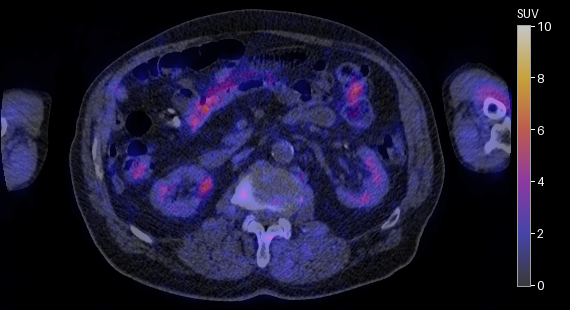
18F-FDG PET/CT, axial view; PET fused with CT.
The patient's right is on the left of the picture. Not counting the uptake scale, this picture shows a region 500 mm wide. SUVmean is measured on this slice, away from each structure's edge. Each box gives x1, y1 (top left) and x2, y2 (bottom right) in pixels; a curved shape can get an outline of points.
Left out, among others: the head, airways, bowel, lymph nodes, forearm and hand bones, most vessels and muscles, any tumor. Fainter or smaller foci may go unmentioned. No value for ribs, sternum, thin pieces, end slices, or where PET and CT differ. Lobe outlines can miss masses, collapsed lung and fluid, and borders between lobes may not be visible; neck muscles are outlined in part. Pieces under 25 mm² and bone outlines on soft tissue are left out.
Abdomen.
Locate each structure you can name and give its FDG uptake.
The left kidney is at x1=335 y1=146 x2=388 y2=206, SUVmean about 2.6. The right kidney is at x1=149 y1=166 x2=205 y2=217, SUVmean about 2.2. The pancreas is at x1=223 y1=130 x2=250 y2=149, SUVmean about 1.8. Aorta, x1=271 y1=139 x2=293 y2=162, SUVmean about 1.2. The inferior vena cava is at x1=232 y1=150 x2=250 y2=162. The left deep back muscles are at x1=272 y1=233 x2=344 y2=280, SUVmean about 1.3. Right deep back muscles, x1=181 y1=232 x2=253 y2=277, SUVmean about 0.8. Left psoas at x1=300 y1=189 x2=311 y2=219. The right psoas is at x1=217 y1=192 x2=233 y2=215, SUVmean about 1.2. Vertebrae (parts of two levels), x1=235 y1=179 x2=262 y2=208 and x1=241 y1=215 x2=253 y2=229 and x1=278 y1=218 x2=291 y2=239 and x1=248 y1=221 x2=282 y2=266, SUVmean about 1.4. The right ribs are at x1=92 y1=143 x2=100 y2=177 and x1=131 y1=224 x2=150 y2=242. Left rib: x1=381 y1=207 x2=399 y2=228.
On PET there is increased uptake at x1=200 y1=180 x2=210 y2=192, in or next to the right kidney (peak SUV 5.4 in this picture).
There is increased uptake outside the named organs at x1=197 y1=96 x2=215 y2=113, x1=349 y1=85 x2=361 y2=100 and x1=192 y1=118 x2=197 y2=124 (brightest of these: peak SUV 6.2 in this picture).